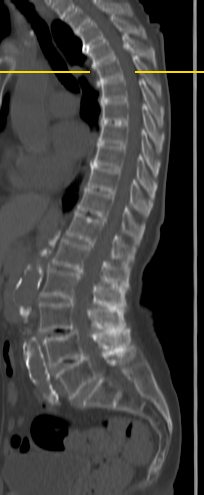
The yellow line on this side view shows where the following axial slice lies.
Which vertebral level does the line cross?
The slice is at T5.
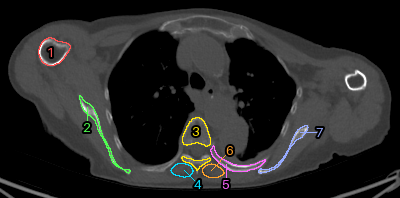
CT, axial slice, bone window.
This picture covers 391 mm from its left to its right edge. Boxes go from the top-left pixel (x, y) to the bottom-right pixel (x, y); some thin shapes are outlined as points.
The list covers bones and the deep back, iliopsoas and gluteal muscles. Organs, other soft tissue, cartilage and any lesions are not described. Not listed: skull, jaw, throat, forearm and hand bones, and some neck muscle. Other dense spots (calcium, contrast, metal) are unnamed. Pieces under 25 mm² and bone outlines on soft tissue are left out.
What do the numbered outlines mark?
1: right humerus
2: right scapula
3: T5 vertebra
4: right deep back muscles
5: left 6th rib
6: left deep back muscles
7: left scapula
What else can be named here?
Left 2nd rib: (279, 59) to (288, 73)
Left 3rd rib: (296, 88) to (301, 97)
Left 4th rib: (290, 104) to (296, 113)
Left 5th rib: (281, 123) to (287, 136)
Right 2nd rib: (118, 41) to (130, 58)
Right 3rd rib: (105, 90) to (108, 100)
Right 4th rib: (106, 111) to (111, 124)
Right 5th rib: (114, 137) to (121, 150)
Right 6th rib: (143, 147) to (182, 171)
Sternum: (178, 15) to (231, 34)
Left humerus: (345, 69) to (366, 90)